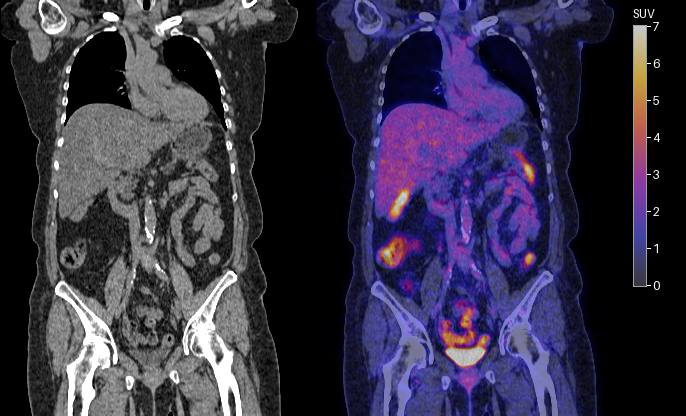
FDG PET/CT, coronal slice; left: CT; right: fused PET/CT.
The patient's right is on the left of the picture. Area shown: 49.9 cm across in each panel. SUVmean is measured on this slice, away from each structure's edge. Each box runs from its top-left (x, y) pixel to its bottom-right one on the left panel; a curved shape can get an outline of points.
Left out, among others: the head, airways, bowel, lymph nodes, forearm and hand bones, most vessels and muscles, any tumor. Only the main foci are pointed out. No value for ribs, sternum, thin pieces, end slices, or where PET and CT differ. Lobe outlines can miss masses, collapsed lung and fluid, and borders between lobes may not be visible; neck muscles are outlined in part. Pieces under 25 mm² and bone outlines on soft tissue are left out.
The plane lies in the middle of the trunk.
Structures:
Urinary bladder: (129, 347) to (168, 366); peak above SUV 7, the top of the scale
Liver: (58, 103) to (185, 218); SUVmean 2.6 outside the focus
Right lower lobe: outline (71, 90) (81, 90) (98, 96) (114, 97) (129, 105) (129, 108) (124, 108) (111, 102) (88, 102) (72, 111) (65, 121) (68, 92); SUVmean 0.6
Right middle lobe: (68, 81) to (128, 104); SUVmean 0.6
Left upper lobe: outline (175, 36) (189, 37) (195, 41) (213, 67) (213, 72) (217, 79) (225, 128) (221, 123) (221, 118) (208, 99) (187, 81) (177, 78) (171, 67) (167, 65) (163, 43); SUVmean 0.3
Right upper lobe: (69, 32) to (125, 85); SUVmean 0.5
Pancreas: (120, 176) to (134, 198) and (163, 161) to (175, 173); SUVmean 1.3
Stomach: (169, 124) to (211, 158); SUVmean 0.9; in or next to it: peak SUV 4.6 in this picture
Left thyroid lobe: (144, 7) to (156, 21)
Right thyroid lobe: (136, 7) to (143, 21)
Myocardium: outline (171, 86) (187, 86) (201, 94) (208, 105) (206, 117) (193, 123) (171, 121) (164, 117) (159, 105) (180, 118) (198, 118) (204, 113) (204, 105) (199, 98) (187, 91) (169, 93) (167, 90); SUVmean 1.6
Right atrium: (129, 90) to (157, 117); SUVmean 2.1
Left ventricle: (157, 90) to (203, 117); SUVmean 1.9
Aorta: (136, 51) to (161, 96) and (143, 191) to (156, 235); SUVmean 2.1
Left iliac artery: (155, 264) to (168, 284) and (174, 296) to (179, 306)
Right iliac artery: outline (132, 270) (134, 270) (134, 276) (128, 294) (128, 301) (126, 302) (125, 308) (122, 310) (120, 304) (124, 297) (124, 292) (126, 291) (127, 275)
Left iliac vein: (173, 305) to (180, 318)
Right common iliac vein: (131, 251) to (139, 271)
Right iliac vein: (115, 305) to (121, 318)
Inferior vena cava: (127, 201) to (140, 248); SUVmean 1.9
Portal and splenic vein: (104, 159) to (128, 168) and (160, 165) to (163, 170)
Pulmonary artery: (152, 66) to (170, 83); SUVmean 2.0
Left gluteus medius: (229, 285) to (246, 336); SUVmean 0.9
Right gluteus medius: (47, 298) to (69, 363); SUVmean 1.0
Left gluteus minimus: (216, 290) to (231, 340); SUVmean 1.0
Right gluteus minimus: (65, 302) to (82, 355); SUVmean 1.0
Left iliopsoas: outline (171, 260) (177, 262) (189, 277) (193, 294) (197, 290) (203, 289) (214, 277) (223, 274) (217, 286) (187, 318) (182, 312) (171, 284) (171, 274) (169, 273); SUVmean 0.9
Right iliopsoas: outline (119, 257) (123, 259) (126, 268) (123, 291) (111, 318) (109, 321) (104, 321) (77, 297) (74, 289) (79, 290) (86, 296) (90, 296) (100, 304) (104, 304) (106, 301) (105, 287) (108, 274); SUVmean 0.8
Left ilium and acetabulum: outline (228, 270) (234, 272) (236, 278) (234, 282) (221, 290) (215, 302) (211, 317) (212, 331) (200, 331) (195, 334) (191, 340) (187, 341) (187, 353) (185, 353) (183, 351) (183, 332) (188, 320) (218, 286) (218, 283); SUVmean 1.3
Left inferior pubic (ischiopubic) ramus: (169, 369) to (178, 383)
Right ilium and acetabulum: outline (61, 279) (67, 283) (67, 286) (83, 304) (105, 322) (116, 352) (114, 364) (112, 363) (112, 356) (108, 355) (108, 352) (101, 346) (97, 344) (86, 346) (84, 340) (86, 332) (79, 311) (55, 291) (55, 287); SUVmean 1.1
Right inferior pubic (ischiopubic) ramus: (124, 377) to (132, 389)
Right acetabulum: (105, 360) to (109, 364)
Left clavicle: (155, 17) to (180, 35); SUVmean 0.9
Right clavicle: (104, 13) to (117, 21)
Left femur: (190, 328) to (241, 415); SUVmean 0.8
Right femur: (66, 341) to (109, 415); SUVmean 0.8
Left humerus: (242, 0) to (256, 8)
Right humerus: (38, 0) to (65, 33); SUVmean 0.8
Right ribs: (104, 26) to (114, 31) and (86, 36) to (92, 40) and (73, 49) to (78, 55) and (65, 66) to (70, 72) and (63, 82) to (67, 89) and (63, 97) to (67, 104) and (61, 112) to (64, 123) and (58, 139) to (62, 145) and (54, 159) to (57, 168) and (53, 189) to (56, 198)
Left ribs: (171, 28) to (181, 35) and (193, 37) to (199, 42) and (206, 52) to (211, 59) and (216, 69) to (219, 78) and (220, 86) to (224, 95) and (223, 103) to (227, 110) and (225, 118) to (229, 126) and (227, 141) to (231, 149) and (230, 163) to (234, 171) and (232, 193) to (236, 200)
Increased uptake in or close to the urinary bladder lies at (127, 332) to (171, 366); peak above SUV 7, the top of the scale.
Focal uptake at the edge of the liver, at (74, 189) to (92, 216): peak above SUV 7, the top of the scale.
Further areas of uptake in the abdomen or pelvis: (65, 238) to (87, 265), (207, 161) to (217, 181), (144, 309) to (154, 327), (209, 253) to (215, 263), (82, 251) to (87, 256) and (129, 322) to (132, 327); brightest of these: peak above SUV 7, the top of the scale.